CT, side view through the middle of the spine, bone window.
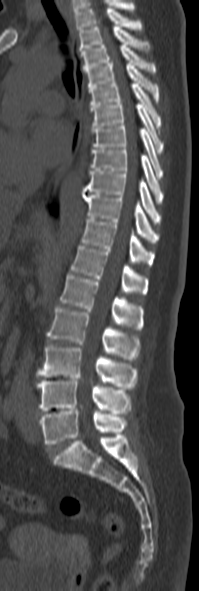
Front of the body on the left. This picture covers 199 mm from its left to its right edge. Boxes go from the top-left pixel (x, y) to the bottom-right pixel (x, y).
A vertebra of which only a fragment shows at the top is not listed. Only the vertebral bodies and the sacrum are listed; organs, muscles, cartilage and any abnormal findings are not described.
C7: (72, 0) to (87, 8) (cut by the top edge). T1: (75, 10) to (94, 27). T2: (80, 30) to (100, 47). T3: (85, 48) to (107, 65). The T4 vertebra is at (88, 66) to (112, 85). T5 at (92, 85) to (118, 104). T6: (95, 105) to (123, 125). The T7 vertebra is at (97, 127) to (126, 146). T8: (94, 150) to (126, 170). T9 at (90, 171) to (126, 194). T10: (89, 196) to (121, 220). T11: (83, 221) to (115, 246). T12 at (72, 247) to (106, 275). L1 at (61, 276) to (97, 307). L2 at (50, 309) to (88, 341). The L3 vertebra is at (42, 346) to (80, 377). L4: (40, 381) to (76, 409). L5: (42, 411) to (77, 443). Sacrum and coccyx: (53, 438) to (158, 581).